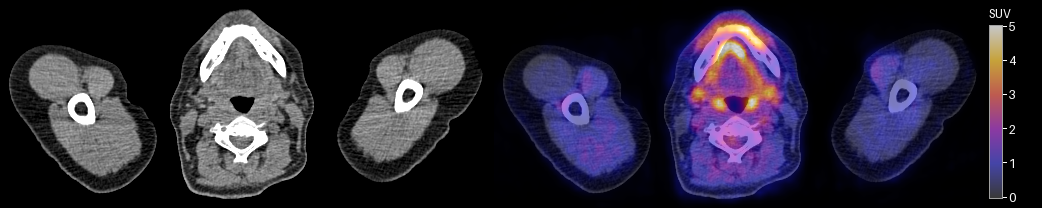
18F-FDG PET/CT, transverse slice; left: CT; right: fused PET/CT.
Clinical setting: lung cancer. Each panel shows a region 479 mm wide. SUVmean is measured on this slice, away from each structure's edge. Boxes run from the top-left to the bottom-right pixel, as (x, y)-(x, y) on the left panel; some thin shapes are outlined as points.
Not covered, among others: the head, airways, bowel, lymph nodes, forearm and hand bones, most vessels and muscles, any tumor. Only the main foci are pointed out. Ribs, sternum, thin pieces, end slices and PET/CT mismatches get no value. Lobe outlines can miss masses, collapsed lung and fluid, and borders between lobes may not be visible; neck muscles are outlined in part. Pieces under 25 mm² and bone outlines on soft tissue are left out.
Level of the upper cervical spine.
On this slice:
Left humerus: (394, 79)-(421, 113); SUVmean 0.7
Right humerus: (68, 93)-(94, 125); SUVmean 0.9
Cervical vertebra: (210, 117)-(266, 162); SUVmean 1.8
A focus of increased uptake lies at the level of the upper neck, over 4 cm in front of the spine, near the midline, at (223, 42)-(250, 62); peak above SUV 5, the top of the scale. A focus of increased uptake lies at the level of the upper neck, over 4 cm in front of the spine, at (239, 26)-(266, 44); peak above SUV 5, the top of the scale. There is a focus of increased uptake at the level of the upper neck, left of the midline, in front of the spine (peak above SUV 5, the top of the scale), at (254, 97)-(262, 107). Focal uptake at the level of the upper neck, right of the midline, in front of the spine, at (221, 99)-(229, 106): peak SUV 4.8 in this picture.